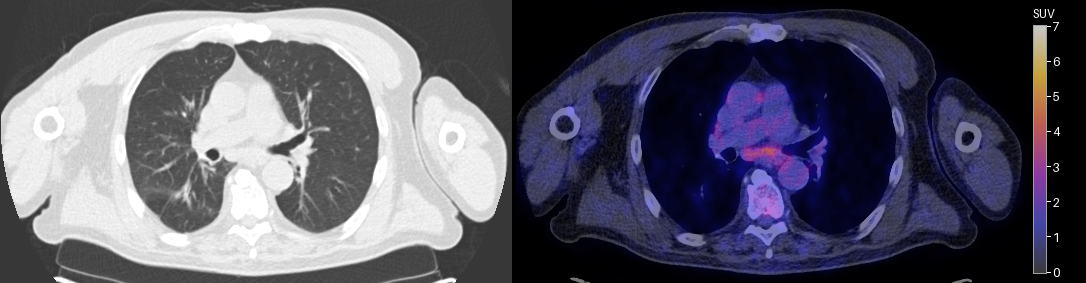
18F-FDG PET/CT, transverse slice (lung window); left: CT; right: fused PET/CT.
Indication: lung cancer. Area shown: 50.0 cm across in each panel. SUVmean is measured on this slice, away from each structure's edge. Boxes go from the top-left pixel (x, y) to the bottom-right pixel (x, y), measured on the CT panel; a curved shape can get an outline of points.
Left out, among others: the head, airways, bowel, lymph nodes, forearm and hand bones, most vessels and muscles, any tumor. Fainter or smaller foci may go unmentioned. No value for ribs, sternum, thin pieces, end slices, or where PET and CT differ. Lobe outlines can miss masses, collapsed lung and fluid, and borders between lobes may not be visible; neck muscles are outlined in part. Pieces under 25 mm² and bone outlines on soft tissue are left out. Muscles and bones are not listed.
Thoracic level.
[{"structure": "left lower lobe", "location": "(275, 163) to (371, 233)", "uptake": "SUVmean 0.5"}, {"structure": "right lower lobe", "location": "(143, 158) to (236, 233)", "uptake": "SUVmean 0.6"}, {"structure": "left upper lobe", "location": "(235, 40) to (377, 176)", "uptake": "SUVmean 0.4"}, {"structure": "right upper lobe", "location": "(124, 43) to (234, 199)", "uptake": "SUVmean 0.3"}, {"structure": "aorta", "location": "(211, 81) to (243, 114) and (261, 158) to (293, 191)", "uptake": "SUVmean 1.7"}, {"structure": "pulmonary artery", "location": "outline (254, 83) (267, 84) (273, 94) (270, 113) (263, 122) (239, 142) (198, 148) (201, 137) (243, 113) (249, 86) and (298, 149) to (307, 166)", "uptake": "SUVmean 1.6"}]
A focus of increased uptake lies in the chest, near the midline, at (230, 147) to (261, 157); peak SUV 4.2 in this picture.